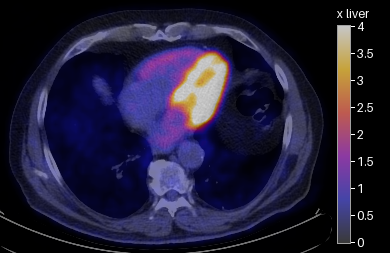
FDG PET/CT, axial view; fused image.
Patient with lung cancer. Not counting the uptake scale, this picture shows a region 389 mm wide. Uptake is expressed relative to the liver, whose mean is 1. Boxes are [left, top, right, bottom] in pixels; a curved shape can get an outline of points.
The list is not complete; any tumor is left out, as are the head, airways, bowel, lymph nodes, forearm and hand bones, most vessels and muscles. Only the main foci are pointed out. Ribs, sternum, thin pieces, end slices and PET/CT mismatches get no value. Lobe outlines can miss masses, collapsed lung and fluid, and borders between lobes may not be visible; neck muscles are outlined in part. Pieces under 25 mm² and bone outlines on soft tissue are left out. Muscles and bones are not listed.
Thoracic level.
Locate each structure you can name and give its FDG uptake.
Liver at [94, 79, 107, 94]. Left lower lobe [195, 123, 280, 208] and [278, 85, 281, 94]: mean uptake 0.3 times the liver's. Right lower lobe, [52, 117, 150, 217], mean uptake 0.3 times the liver's. The right middle lobe is at [45, 53, 121, 151], mean uptake 0.3 times the liver's. Left upper lobe at [233, 40, 271, 71]. Myocardium outline 204,53 217,54 225,63 225,73 210,113 193,124 189,122 202,109 219,71 216,59 209,58 198,68 188,86 170,106 164,99 184,71: mean uptake 3.9 times the liver's. The left atrium is at [152, 110, 187, 143], mean uptake 1.2 times the liver's. The right atrium is at [119, 82, 162, 129], mean uptake 0.8 times the liver's. The left ventricle is at [170, 59, 218, 121], mean uptake 3.4 times the liver's. The right ventricle is at [134, 47, 203, 100], mean uptake 1.1 times the liver's. Aorta, [177, 141, 204, 167], mean uptake 0.6 times the liver's.